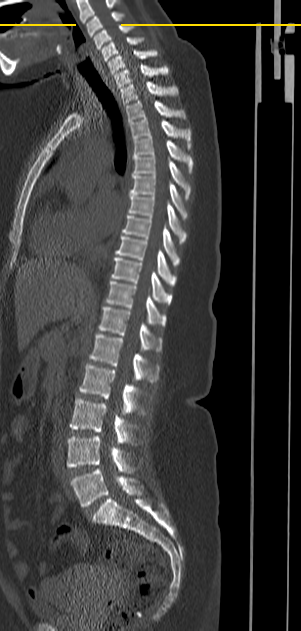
Sagittal CT along the spine; the yellow line, broken over the vertebra, marks the level of the next picture.
Level: C3.
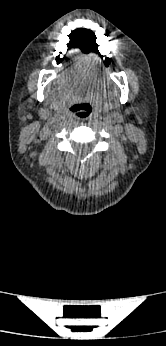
CT, axial slice, soft-tissue window.
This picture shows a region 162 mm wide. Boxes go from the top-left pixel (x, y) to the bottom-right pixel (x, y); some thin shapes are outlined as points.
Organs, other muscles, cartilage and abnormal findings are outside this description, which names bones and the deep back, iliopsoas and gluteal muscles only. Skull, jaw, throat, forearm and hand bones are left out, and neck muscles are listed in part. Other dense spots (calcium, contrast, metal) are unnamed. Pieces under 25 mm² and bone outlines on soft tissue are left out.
| Structure | Location |
|---|---|
| C3 | (70, 126) to (94, 141) and (57, 130) to (71, 151) and (95, 141) to (106, 151) and (100, 130) to (108, 137) |